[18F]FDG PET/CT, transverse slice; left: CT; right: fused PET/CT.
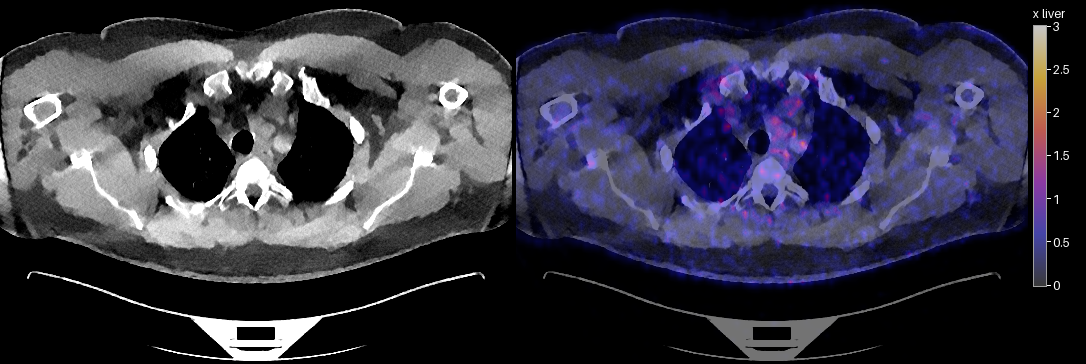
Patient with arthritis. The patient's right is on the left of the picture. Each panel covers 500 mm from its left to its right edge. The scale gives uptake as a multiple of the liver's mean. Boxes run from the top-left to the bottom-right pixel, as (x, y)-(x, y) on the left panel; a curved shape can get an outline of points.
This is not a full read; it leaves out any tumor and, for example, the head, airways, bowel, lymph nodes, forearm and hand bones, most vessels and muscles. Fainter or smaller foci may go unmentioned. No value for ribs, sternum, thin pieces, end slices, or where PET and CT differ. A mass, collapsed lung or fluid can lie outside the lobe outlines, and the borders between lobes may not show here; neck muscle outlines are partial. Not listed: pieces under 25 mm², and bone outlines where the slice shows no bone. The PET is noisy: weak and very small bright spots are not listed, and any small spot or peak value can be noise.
The slice passes through the chest.
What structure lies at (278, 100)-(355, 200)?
Left upper lobe, mean uptake 0.3 times the liver's.
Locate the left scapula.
Outline (418, 151) (432, 155) (429, 167) (415, 172) (409, 190) (384, 208) (375, 218) (374, 227) (367, 230) (365, 223) (371, 215) (407, 187) (414, 155).
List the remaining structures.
Left deep back muscles: (260, 204)-(294, 236); mean uptake 0.4 times the liver's
Vertebrae (parts of two levels): (238, 160)-(268, 179) and (219, 181)-(286, 214); mean uptake 0.5 times the liver's
Left clavicle: (272, 71)-(292, 91); mean uptake 0.4 times the liver's
Left ribs: (298, 69)-(330, 108) and (351, 118)-(364, 143) and (270, 178)-(289, 197) and (325, 181)-(352, 204)
Left humerus: (441, 82)-(467, 108); mean uptake 0.4 times the liver's
Sternum: (228, 59)-(275, 77)
Right deep back muscles: (214, 206)-(251, 239); mean uptake 0.5 times the liver's
Right scapula: outline (84, 151) (91, 152) (97, 185) (121, 209) (137, 215) (142, 228) (136, 228) (128, 214) (118, 210) (96, 190) (92, 177) (86, 171) (73, 168) (72, 155) (80, 155); mean uptake 0.3 times the liver's
Right clavicle: (204, 69)-(229, 91); mean uptake 0.5 times the liver's
Right ribs: (169, 104)-(194, 131) and (144, 147)-(156, 171) and outline (233, 181) (233, 190) (229, 191) (219, 204) (206, 206) (202, 211) (186, 212) (167, 203) (166, 198) (170, 197) (190, 204) (206, 204) (224, 192)
Right humerus: (23, 92)-(60, 127); mean uptake 0.5 times the liver's
Right upper lobe: (156, 108)-(235, 205); mean uptake 0.4 times the liver's